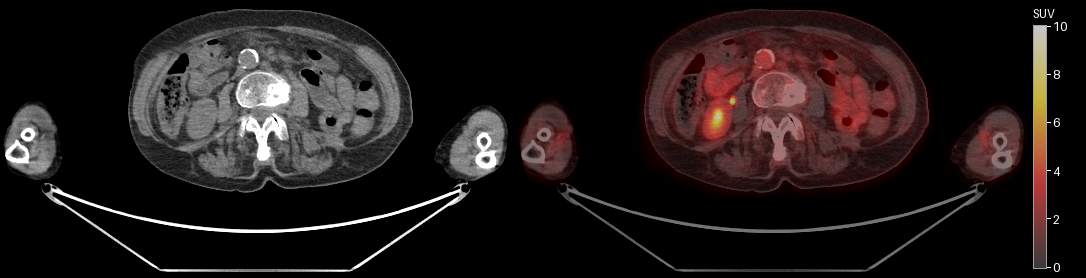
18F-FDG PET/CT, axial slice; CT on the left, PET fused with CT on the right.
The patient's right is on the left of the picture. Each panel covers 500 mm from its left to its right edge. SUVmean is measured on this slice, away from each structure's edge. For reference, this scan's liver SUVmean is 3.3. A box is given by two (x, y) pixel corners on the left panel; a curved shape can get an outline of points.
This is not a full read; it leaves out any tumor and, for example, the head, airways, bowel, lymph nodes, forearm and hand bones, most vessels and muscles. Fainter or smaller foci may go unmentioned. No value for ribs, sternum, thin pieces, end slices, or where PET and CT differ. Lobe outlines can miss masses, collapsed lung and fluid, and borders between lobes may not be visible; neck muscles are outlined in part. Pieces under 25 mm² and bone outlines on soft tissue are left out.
Abdomen.
[{"structure": "right kidney", "location": "(188, 97)-(216, 138)", "uptake": "SUVmean 5.0, above the liver"}, {"structure": "aorta", "location": "(238, 49)-(257, 68)", "uptake": "SUVmean 3.0, similar to the liver"}, {"structure": "left deep back muscles", "location": "(271, 132)-(328, 173)", "uptake": "SUVmean 1.0"}, {"structure": "right deep back muscles", "location": "(201, 136)-(254, 178)", "uptake": "SUVmean 0.9"}, {"structure": "left psoas", "location": "(293, 82)-(307, 117)", "uptake": "SUVmean 0.8"}, {"structure": "right psoas", "location": "(218, 87)-(231, 121)", "uptake": "SUVmean 0.8"}, {"structure": "vertebrae (parts of two levels)", "location": "(236, 72)-(288, 107) and (274, 115)-(287, 139) and (246, 118)-(278, 159) and (238, 120)-(245, 135)", "uptake": "SUVmean 1.6"}]
On PET there is increased uptake at (194, 108)-(206, 129) and (214, 97)-(219, 104), in or next to the right kidney (highest among them: peak above SUV 10, the top of the scale).